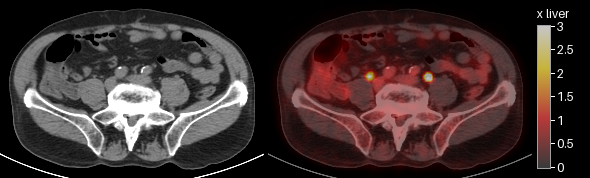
18F-FDG PET/CT, axial view; left: CT; right: fused PET/CT.
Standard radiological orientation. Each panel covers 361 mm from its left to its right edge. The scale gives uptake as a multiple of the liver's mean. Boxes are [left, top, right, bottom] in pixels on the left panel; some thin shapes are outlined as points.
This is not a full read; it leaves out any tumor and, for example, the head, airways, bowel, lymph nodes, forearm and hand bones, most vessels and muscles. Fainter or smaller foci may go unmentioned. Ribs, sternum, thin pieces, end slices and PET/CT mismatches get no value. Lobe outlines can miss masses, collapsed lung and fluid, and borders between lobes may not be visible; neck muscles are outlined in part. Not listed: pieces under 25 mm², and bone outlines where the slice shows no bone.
Pelvic level.
| Structure | Location | Uptake |
|---|---|---|
| left common iliac artery | [141, 66, 151, 74] | - |
| right common iliac artery | [115, 66, 127, 78] | - |
| left iliac vein | [127, 75, 150, 85] | - |
| right common iliac vein | [105, 77, 116, 89] | - |
| left deep back muscles | [137, 135, 165, 159] | mean uptake 0.4 times the liver's |
| right deep back muscles | [104, 132, 126, 159] | mean uptake 0.4 times the liver's |
| left gluteus medius | [184, 105, 238, 143] | mean uptake 0.2 times the liver's |
| right gluteus medius | [30, 109, 83, 141] | mean uptake 0.3 times the liver's |
| left psoas | [160, 77, 186, 105] | mean uptake 0.3 times the liver's |
| left iliacus | outline 219,95 220,96 214,102 207,106 191,111 184,111 185,108 198,101 209,100 | - |
| right psoas | [79, 79, 104, 106] | mean uptake 0.3 times the liver's |
| right iliacus | [63, 107, 76, 111] | - |
| left ilium | outline 235,81 242,83 246,90 244,104 234,103 219,108 191,123 183,133 174,153 170,155 165,136 173,123 181,114 202,110 220,100 | mean uptake 0.5 times the liver's |
| right ilium | outline 30,88 58,109 87,116 103,137 99,154 96,154 88,145 86,137 75,125 45,110 27,106 24,97 | mean uptake 0.5 times the liver's |
| sacrum | [92, 99, 174, 138] | mean uptake 0.6 times the liver's |
| vertebra | [115, 84, 150, 94] | - |
Further areas of uptake in the abdomen or pelvis: [156, 73, 163, 80] and [98, 73, 104, 79]; highest among them: peak above 3 times the liver's mean, the top of the scale.